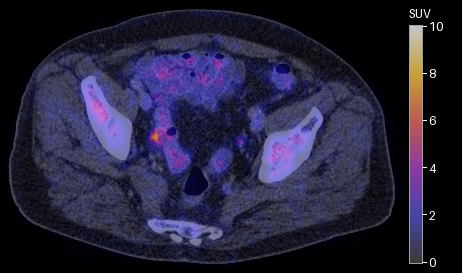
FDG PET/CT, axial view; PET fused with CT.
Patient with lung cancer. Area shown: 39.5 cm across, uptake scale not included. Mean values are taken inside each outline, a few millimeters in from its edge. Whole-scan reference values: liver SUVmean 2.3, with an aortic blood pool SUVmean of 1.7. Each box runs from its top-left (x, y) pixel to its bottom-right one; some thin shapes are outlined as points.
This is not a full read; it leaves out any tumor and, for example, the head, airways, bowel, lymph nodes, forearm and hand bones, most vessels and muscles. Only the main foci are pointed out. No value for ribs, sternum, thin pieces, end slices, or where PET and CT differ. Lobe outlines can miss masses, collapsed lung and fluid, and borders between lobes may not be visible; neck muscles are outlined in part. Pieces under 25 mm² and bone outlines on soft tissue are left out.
Pelvic level.
| Structure | Location | Uptake |
|---|---|---|
| left iliac artery | (249, 107) to (262, 116) | - |
| right iliac artery | (130, 79) to (142, 89) | - |
| left iliac vein | (250, 116) to (265, 132) | - |
| right iliac vein | (138, 91) to (151, 110) | - |
| left gluteus maximus | (227, 187) to (360, 246) | SUVmean 0.5 |
| right gluteus maximus | (36, 151) to (145, 240) | SUVmean 0.6 |
| left gluteus medius | (287, 116) to (366, 195) | SUVmean 0.6 |
| right gluteus medius | (36, 85) to (74, 160) | SUVmean 0.8 |
| left gluteus minimus | outline (335, 113) (342, 113) (345, 118) (333, 147) (313, 172) (294, 180) | SUVmean 0.7 |
| right gluteus minimus | outline (63, 77) (74, 82) (86, 124) (102, 152) (81, 144) (70, 127) (61, 100) | SUVmean 0.9 |
| left iliopsoas | (264, 88) to (334, 130) | SUVmean 0.8 |
| right iliopsoas | outline (80, 61) (91, 62) (121, 87) (131, 90) (136, 96) (134, 112) (128, 116) (118, 112) (95, 79) (78, 69) | SUVmean 0.9 |
| left hip bone | (259, 109) to (323, 181) | SUVmean 2.3 |
| right hip bone | (81, 76) to (131, 158) | SUVmean 2.4 |
| sacrum | (148, 219) to (221, 244) | SUVmean 1.6 |
There is increased uptake outside the named organs at (150, 130) to (158, 142) (peak SUV 7.8 in this picture).